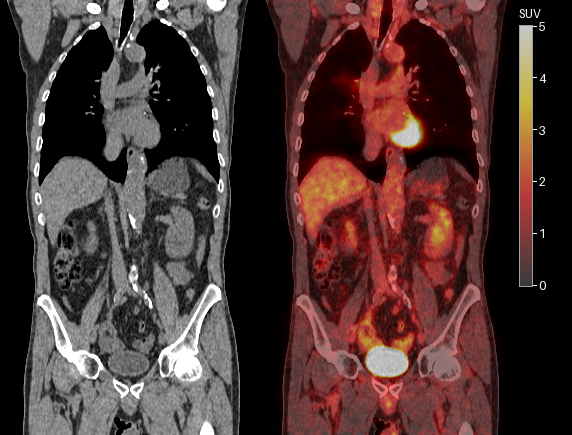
[18F]FDG PET/CT, coronal reformat; CT on the left, PET fused with CT on the right.
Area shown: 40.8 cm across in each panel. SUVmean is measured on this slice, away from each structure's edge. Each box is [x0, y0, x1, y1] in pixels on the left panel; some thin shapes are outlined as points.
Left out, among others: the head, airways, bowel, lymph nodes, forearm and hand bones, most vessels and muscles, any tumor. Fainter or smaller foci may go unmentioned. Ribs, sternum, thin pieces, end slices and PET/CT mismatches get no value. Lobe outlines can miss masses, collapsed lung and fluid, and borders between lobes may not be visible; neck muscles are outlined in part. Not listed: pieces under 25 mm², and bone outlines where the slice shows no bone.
The plane lies in the middle of the trunk.
On this slice:
- Left adrenal gland: [150, 191, 156, 200]
- Right adrenal gland: [105, 187, 110, 194]
- Urinary bladder: [108, 349, 148, 374]; peak above SUV 5, the top of the scale
- Left kidney: [165, 204, 194, 258]; SUVmean 2.2
- Right kidney: [82, 234, 96, 254]
- Liver: [41, 157, 107, 245]; SUVmean 2.3
- Left lower lobe: [146, 109, 218, 181]; SUVmean 0.3
- Right lower lobe: [39, 124, 126, 183]; SUVmean 0.3
- Right middle lobe: [43, 99, 102, 126]; SUVmean 0.5
- Left upper lobe: [137, 21, 210, 123]; SUVmean 0.4
- Right upper lobe: [47, 26, 112, 100]; SUVmean 0.5
- Pancreas: [174, 193, 186, 198]
- Spleen: [198, 163, 208, 177]
- Stomach: [147, 157, 189, 192]; SUVmean 0.8
- Left thyroid lobe: [135, 0, 146, 18]; SUVmean 1.8
- Right thyroid lobe: [109, 0, 120, 21]; SUVmean 2.1
- Myocardium: [136, 120, 161, 145]; above SUV 5, the top of the scale
- Left atrium: [113, 105, 148, 136]; SUVmean 2.0
- Right atrium: [103, 116, 120, 141]; SUVmean 1.4
- Left ventricle: [141, 127, 149, 136]
- Aorta: [124, 152, 147, 226] and [125, 45, 145, 61]; SUVmean 1.9
- Left iliac artery: outline 133,279 136,279 138,286 145,289 147,292 152,308 149,308 144,303 141,294 134,290 and [155, 319, 161, 327]
- Right iliac artery: [113, 283, 124, 306] and [92, 324, 97, 331]
- Left iliac vein: [125, 287, 138, 297]
- Left external iliac vein: [158, 330, 164, 342]
- Right common iliac vein: [113, 281, 121, 290]
- Right iliac vein: [91, 330, 96, 342]
- Inferior vena cava: outline 108,195 108,201 112,204 114,233 124,264 124,273 126,274 124,278 115,278 111,269 113,242 111,241 111,231 109,230 105,207 and [104, 139, 122, 158]; SUVmean 1.4
- Pulmonary artery: [113, 75, 145, 98]; SUVmean 1.9
- Left gluteus medius: [211, 302, 228, 361]; SUVmean 0.8
- Right gluteus medius: [36, 326, 41, 344]
- Left gluteus minimus: [200, 311, 216, 365]; SUVmean 0.8
- Right gluteus minimus: [41, 309, 52, 350]; SUVmean 0.8
- Left iliopsoas: outline 155,264 159,266 167,277 173,289 178,315 187,313 195,305 201,294 192,318 189,319 171,342 166,340 160,315 155,305 155,298 153,297 153,268 and [190, 386, 201, 402]; SUVmean 0.9
- Right iliopsoas: [57, 287, 102, 348] and [53, 377, 72, 393]; SUVmean 1.0
- Left ilium and acetabulum: outline 209,283 213,283 218,287 220,299 217,299 206,309 201,319 196,341 196,353 185,355 178,359 176,363 174,361 169,374 161,376 158,370 160,352 183,333 190,319 193,318; SUVmean 0.7
- Left pubic bone: [130, 382, 142, 398]; SUVmean 1.3
- Right ilium, acetabulum and superior pubic ramus: outline 41,294 49,296 73,350 83,349 96,354 102,367 100,374 96,378 87,378 80,374 76,364 66,359 57,348 50,317 45,309 37,303; SUVmean 0.7
- Right hip bone: [113, 381, 127, 396]; SUVmean 1.2
- Left clavicle: [157, 0, 167, 8]
- Right clavicle: [87, 4, 99, 14]; SUVmean 0.7
- Left femur: [174, 356, 201, 381] and [199, 420, 213, 434]; SUVmean 0.5
- Right femur: [70, 367, 73, 370]
- Left humerus: [207, 0, 225, 10]; SUVmean 0.7
- Right ribs: [89, 22, 98, 29] and [74, 36, 80, 44] and [59, 52, 65, 61] and [50, 71, 55, 80] and [42, 90, 49, 100] and [39, 112, 44, 125] and [36, 137, 42, 149] and [34, 161, 38, 175] and [35, 191, 40, 203] and [38, 214, 42, 224]
- Left ribs: [160, 19, 170, 25] and [178, 30, 185, 36] and [190, 47, 197, 55] and [200, 66, 206, 74] and [207, 86, 212, 96] and [211, 109, 217, 119] and [213, 129, 218, 141] and [218, 152, 223, 164] and [218, 178, 222, 190] and [213, 204, 219, 215]